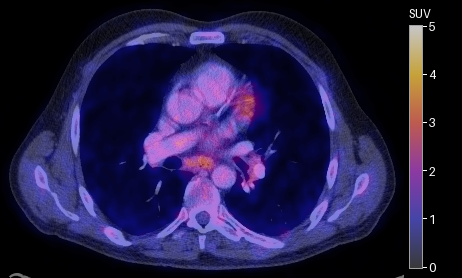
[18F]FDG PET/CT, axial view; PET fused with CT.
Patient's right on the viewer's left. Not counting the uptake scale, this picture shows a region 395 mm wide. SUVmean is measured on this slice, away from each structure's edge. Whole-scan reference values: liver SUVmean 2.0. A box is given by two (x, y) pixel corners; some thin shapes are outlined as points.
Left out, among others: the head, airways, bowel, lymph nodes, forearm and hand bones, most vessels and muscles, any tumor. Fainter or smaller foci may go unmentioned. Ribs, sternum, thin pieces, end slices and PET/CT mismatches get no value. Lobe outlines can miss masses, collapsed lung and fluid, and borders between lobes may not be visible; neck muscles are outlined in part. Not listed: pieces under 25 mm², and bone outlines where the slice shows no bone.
Chest.
[{"structure": "left lower lobe", "location": "(226, 172)-(318, 235)", "uptake": "SUVmean about 0.7, well below the liver"}, {"structure": "right lower lobe", "location": "(109, 168)-(192, 235)", "uptake": "SUVmean about 0.7, well below the liver"}, {"structure": "left upper lobe", "location": "(215, 45)-(329, 193)", "uptake": "SUVmean about 0.4, well below the liver"}, {"structure": "right upper lobe", "location": "(79, 43)-(192, 218)", "uptake": "SUVmean about 0.4, well below the liver"}, {"structure": "left atrium", "location": "(206, 134)-(217, 145)"}, {"structure": "aorta", "location": "(167, 92)-(201, 122) and (212, 165)-(235, 188)", "uptake": "SUVmean about 1.7, similar to the liver"}, {"structure": "main pulmonary artery", "location": "(196, 62)-(234, 104)", "uptake": "SUVmean about 1.4, below the liver"}, {"structure": "pulmonary artery", "location": "(150, 132)-(192, 159) and (253, 163)-(265, 178)", "uptake": "SUVmean about 1.9, similar to the liver"}, {"structure": "left deep back muscles", "location": "(207, 234)-(241, 253)", "uptake": "SUVmean about 0.7"}, {"structure": "right deep back muscles", "location": "(166, 233)-(197, 253)", "uptake": "SUVmean about 0.8"}, {"structure": "left scapula", "location": "outline (362, 174) (366, 174) (368, 177) (368, 182) (365, 188) (360, 193) (355, 195) (348, 205) (334, 219) (330, 220) (329, 218) (337, 210) (341, 209) (349, 202) (354, 191) (356, 180)"}, {"structure": "right scapula", "location": "outline (38, 166) (45, 173) (48, 186) (56, 195) (61, 206) (74, 214) (77, 219) (66, 215) (57, 205) (51, 193) (37, 184) (35, 169)"}, {"structure": "sternum", "location": "(190, 31)-(224, 43)"}, {"structure": "vertebrae (parts of two levels)", "location": "outline (212, 186) (218, 192) (217, 218) (234, 229) (240, 236) (237, 241) (215, 228) (199, 232) (187, 225) (190, 209) (199, 197) (210, 195) and (173, 231)-(183, 238) and (199, 236)-(205, 248)"}, {"structure": "right ribs", "location": "(133, 35)-(148, 42) and (72, 105)-(78, 151) and (79, 186)-(94, 215) and (158, 208)-(186, 238) and (104, 226)-(129, 245)"}, {"structure": "left ribs", "location": "(318, 85)-(334, 127) and (327, 159)-(337, 185) and (309, 200)-(326, 228) and outline (221, 205) (252, 233) (280, 240) (283, 245) (267, 247) (250, 241) (221, 217)"}]